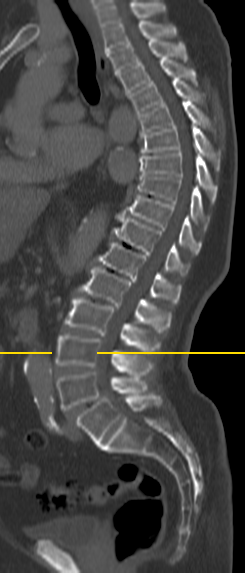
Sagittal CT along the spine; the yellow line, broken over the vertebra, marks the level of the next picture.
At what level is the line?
Level: L3.
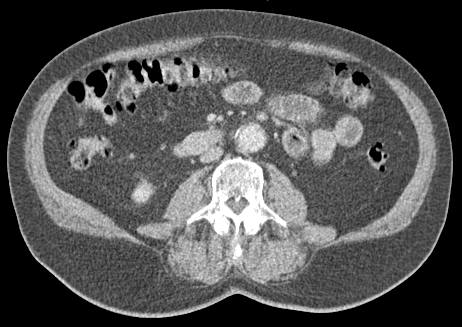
CT, axial slice, soft-tissue window.
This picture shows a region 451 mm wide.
Tissue areas on this L3 slice:
Visceral fat: 336 cm²
Skeletal muscle: 188 cm², mean density 20 HU
Subcutaneous fat: 323 cm², mean density -103 HU